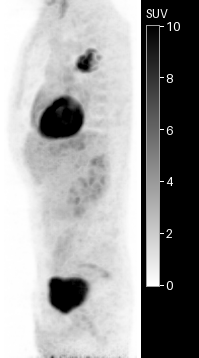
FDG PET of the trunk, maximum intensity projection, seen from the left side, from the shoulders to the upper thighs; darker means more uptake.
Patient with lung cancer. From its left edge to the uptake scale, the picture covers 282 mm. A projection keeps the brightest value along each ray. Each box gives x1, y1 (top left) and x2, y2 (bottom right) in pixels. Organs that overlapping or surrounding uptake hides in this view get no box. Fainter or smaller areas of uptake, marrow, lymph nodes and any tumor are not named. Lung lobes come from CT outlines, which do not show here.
The heart is at x1=28 y1=83 x2=89 y2=139, peak above SUV 10, the top of the scale. The urinary bladder is at x1=46 y1=275 x2=91 y2=316, peak above SUV 10, the top of the scale. Kidney region x1=56 y1=149 x2=112 y2=225: peak SUV 5.3 in this picture.
A focus of increased uptake lies at the level of the chest, at x1=73 y1=48 x2=97 y2=72; peak above SUV 10, the top of the scale. Focal uptake at the level of the lower neck, at x1=59 y1=0 x2=68 y2=18: peak SUV 4.6 in this picture. A focus of increased uptake lies at the level of the chest, at x1=96 y1=54 x2=100 y2=60; peak SUV 4.3 in this picture. There is a focus of increased uptake at the level of the lower neck (peak SUV 3.8 in this picture), at x1=47 y1=0 x2=56 y2=6.